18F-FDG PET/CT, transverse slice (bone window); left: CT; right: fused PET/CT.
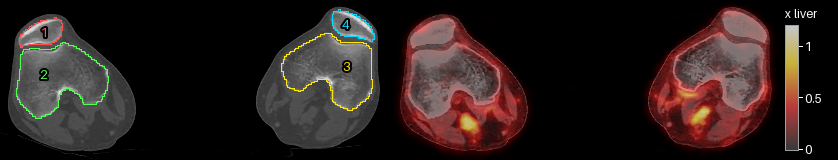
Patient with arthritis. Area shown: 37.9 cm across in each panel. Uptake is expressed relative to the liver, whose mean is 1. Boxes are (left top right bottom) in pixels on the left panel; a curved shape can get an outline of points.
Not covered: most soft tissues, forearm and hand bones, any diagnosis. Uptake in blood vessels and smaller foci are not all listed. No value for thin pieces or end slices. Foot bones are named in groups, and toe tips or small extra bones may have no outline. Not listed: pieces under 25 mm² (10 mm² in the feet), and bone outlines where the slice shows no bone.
At or near the knees.
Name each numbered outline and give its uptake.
1: right patella, mean uptake 0.1 times the liver's
2: right femur, mean uptake 0.1 times the liver's
3: left femur, mean uptake 0.1 times the liver's
4: left patella, mean uptake 0.1 times the liver's